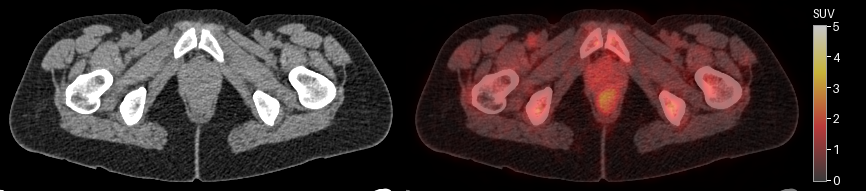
PET/CT with FDG, axial slice; left: CT; right: fused PET/CT.
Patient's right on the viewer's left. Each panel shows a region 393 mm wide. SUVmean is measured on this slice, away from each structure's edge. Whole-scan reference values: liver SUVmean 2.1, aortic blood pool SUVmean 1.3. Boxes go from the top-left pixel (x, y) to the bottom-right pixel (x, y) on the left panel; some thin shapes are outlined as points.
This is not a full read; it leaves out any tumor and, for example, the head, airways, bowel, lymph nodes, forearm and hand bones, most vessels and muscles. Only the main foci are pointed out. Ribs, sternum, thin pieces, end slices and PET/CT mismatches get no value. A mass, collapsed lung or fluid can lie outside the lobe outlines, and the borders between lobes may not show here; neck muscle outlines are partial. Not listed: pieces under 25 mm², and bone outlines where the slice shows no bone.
The slice passes through the pelvis.
Outlined structures:
- Left gluteus maximus: (230, 112) to (329, 151); SUVmean 0.5
- Right gluteus maximus: (64, 115) to (165, 148); SUVmean 0.5
- Left iliopsoas: (283, 45) to (303, 64); SUVmean 0.9
- Right iliopsoas: (92, 42) to (118, 64); SUVmean 0.8
- Left ischium: (253, 90) to (279, 124); SUVmean 1.8
- Left pubic body: (199, 29) to (223, 61); SUVmean 1.8
- Right ischium: (119, 87) to (145, 124); SUVmean 1.7
- Right pubic body: (173, 27) to (195, 58); SUVmean 1.5
- Left femur: (288, 66) to (335, 108); SUVmean 1.2
- Right femur: (66, 68) to (113, 114); SUVmean 1.0